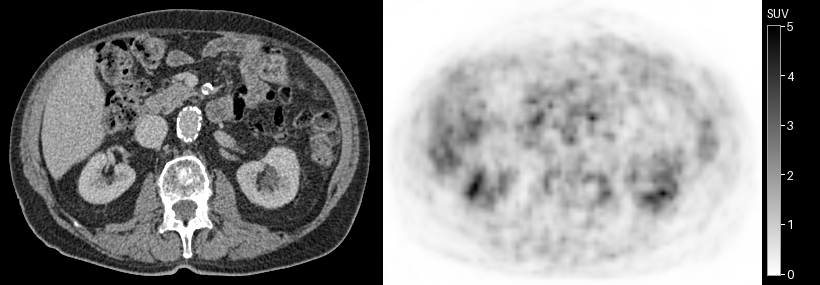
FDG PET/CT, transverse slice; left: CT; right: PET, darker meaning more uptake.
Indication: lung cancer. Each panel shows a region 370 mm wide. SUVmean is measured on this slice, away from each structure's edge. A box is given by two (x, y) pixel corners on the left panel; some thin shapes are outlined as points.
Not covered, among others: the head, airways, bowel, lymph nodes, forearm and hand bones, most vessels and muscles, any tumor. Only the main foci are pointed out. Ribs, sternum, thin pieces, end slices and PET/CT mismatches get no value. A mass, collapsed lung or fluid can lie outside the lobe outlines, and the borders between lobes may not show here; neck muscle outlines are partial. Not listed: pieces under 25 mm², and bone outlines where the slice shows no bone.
Abdominal level.
Outlined structures:
- Left kidney: (236, 146)-(299, 208); SUVmean about 2.4, above the liver
- Right kidney: (79, 152)-(135, 203); SUVmean about 2.6, above the liver
- Liver: (42, 50)-(104, 179); SUVmean about 2.0
- Pancreas: (146, 81)-(193, 113); SUVmean about 1.9, similar to the liver
- Aorta: (177, 106)-(201, 140); SUVmean about 2.1, similar to the liver
- Inferior vena cava: (136, 115)-(167, 145); SUVmean about 2.1, similar to the liver
- Left deep back muscles: (196, 220)-(273, 257); SUVmean about 0.8
- Right deep back muscles: (99, 226)-(179, 259); SUVmean about 1.0
- Left psoas: (214, 170)-(235, 211); SUVmean about 2.4
- Right psoas: (137, 177)-(156, 214); SUVmean about 1.0
- Vertebrae (parts of two levels): (160, 157)-(212, 233) and outline (196, 217) (201, 226) (194, 229) (190, 235) (192, 254) (185, 257) (182, 237) (176, 229) (169, 226) (175, 218) (181, 221) (183, 227) (187, 227) (189, 221); SUVmean about 1.5
Increased uptake in or close to the right kidney lies at (87, 181)-(95, 195); peak SUV 4.9 in this picture.